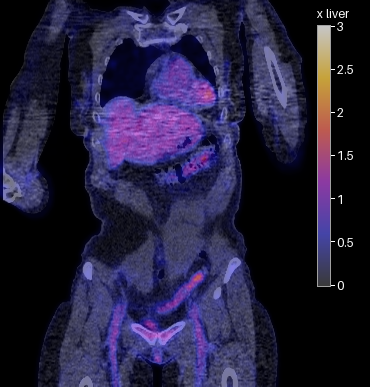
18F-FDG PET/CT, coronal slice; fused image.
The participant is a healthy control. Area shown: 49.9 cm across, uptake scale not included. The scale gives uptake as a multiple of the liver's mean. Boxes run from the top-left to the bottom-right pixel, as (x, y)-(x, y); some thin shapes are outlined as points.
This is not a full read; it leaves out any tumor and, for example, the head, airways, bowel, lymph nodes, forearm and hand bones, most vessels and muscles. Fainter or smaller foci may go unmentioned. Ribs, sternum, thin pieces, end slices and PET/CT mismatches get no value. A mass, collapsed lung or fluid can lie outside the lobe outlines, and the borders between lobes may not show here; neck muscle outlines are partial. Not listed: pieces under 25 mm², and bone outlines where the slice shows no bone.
The plane lies in the front part of the trunk.
Anatomy and uptake:
Urinary bladder: (148, 321)-(155, 327)
Liver: (98, 98)-(200, 169); mean uptake on this slice 1.0 times the whole liver's mean
Right middle lobe: (100, 64)-(148, 105); mean uptake 0.2 times the liver's
Left upper lobe: outline (184, 38) (193, 38) (200, 45) (205, 53) (207, 63) (212, 69) (214, 84) (211, 84) (185, 55) (172, 50); mean uptake 0.2 times the liver's
Right upper lobe: (108, 41)-(159, 65); mean uptake 0.2 times the liver's
Stomach: (161, 125)-(202, 154); mean uptake 0.8 times the liver's
Myocardium: (192, 78)-(213, 106)
Left ventricle: (202, 91)-(209, 103)
Right ventricle: (151, 57)-(201, 109); mean uptake 0.8 times the liver's
Left external iliac or femoral artery: (192, 301)-(196, 311)
Right external iliac or femoral artery: (112, 305)-(120, 327)
Left external iliac or femoral vein: (188, 308)-(196, 323)
Right femoral vein: (115, 312)-(123, 327)
Left gluteus medius: (235, 281)-(245, 302)
Left gluteus minimus: (227, 271)-(237, 300)
Left iliopsoas: (199, 268)-(223, 339); mean uptake 0.3 times the liver's
Right iliopsoas: (94, 281)-(114, 327); mean uptake 0.3 times the liver's
Left pubic bone: (158, 321)-(184, 345); mean uptake 0.9 times the liver's
Left ilium: (223, 257)-(239, 283) and (214, 286)-(220, 298); mean uptake 0.5 times the liver's
Right pubic bone: (131, 322)-(156, 345); mean uptake 1.0 times the liver's
Right ilium: (82, 261)-(91, 279); mean uptake 0.5 times the liver's
Left clavicle: (167, 7)-(184, 24); mean uptake 0.3 times the liver's
Right clavicle: (129, 12)-(146, 24)
Left femur: (221, 366)-(237, 386); mean uptake 0.2 times the liver's
Right femur: (79, 375)-(92, 386); mean uptake 0.2 times the liver's
Left humerus: (264, 45)-(285, 107); mean uptake 0.3 times the liver's
Right humerus: (2, 169)-(12, 187); mean uptake 0.2 times the liver's
Sternum: (138, 22)-(176, 46)
Right ribs: (115, 40)-(120, 43) and (105, 57)-(109, 63) and (98, 75)-(101, 83) and (94, 92)-(98, 100) and (92, 111)-(98, 121) and (92, 138)-(98, 144)
Left ribs: (183, 23)-(187, 31) and (197, 37)-(201, 40) and (207, 51)-(210, 59) and (214, 66)-(217, 72) and (218, 86)-(222, 96) and (220, 107)-(226, 119) and (224, 133)-(229, 143)